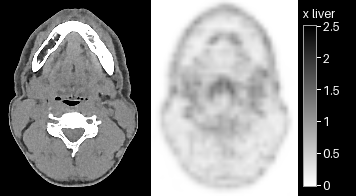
[18F]FDG PET/CT, axial slice; left: CT; right: PET, darker meaning more uptake.
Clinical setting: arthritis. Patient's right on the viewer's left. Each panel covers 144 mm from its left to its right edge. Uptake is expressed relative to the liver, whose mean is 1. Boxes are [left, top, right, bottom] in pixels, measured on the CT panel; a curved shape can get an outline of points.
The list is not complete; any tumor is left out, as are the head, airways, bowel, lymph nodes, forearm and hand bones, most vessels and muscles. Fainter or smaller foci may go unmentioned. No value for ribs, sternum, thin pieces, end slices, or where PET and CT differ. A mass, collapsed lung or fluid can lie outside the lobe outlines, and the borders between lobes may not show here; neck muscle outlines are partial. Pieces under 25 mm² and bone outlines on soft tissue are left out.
Level of the middle cervical spine.
| Structure | Location | Uptake |
|---|---|---|
| cervical vertebra | [45, 112, 101, 157] | mean uptake 0.7 times the liver's |